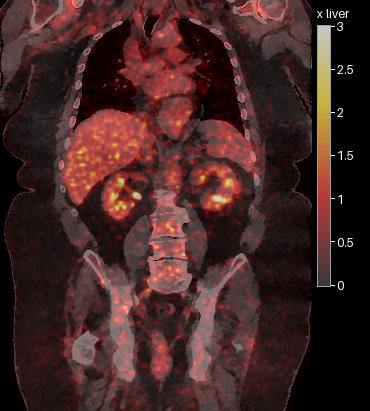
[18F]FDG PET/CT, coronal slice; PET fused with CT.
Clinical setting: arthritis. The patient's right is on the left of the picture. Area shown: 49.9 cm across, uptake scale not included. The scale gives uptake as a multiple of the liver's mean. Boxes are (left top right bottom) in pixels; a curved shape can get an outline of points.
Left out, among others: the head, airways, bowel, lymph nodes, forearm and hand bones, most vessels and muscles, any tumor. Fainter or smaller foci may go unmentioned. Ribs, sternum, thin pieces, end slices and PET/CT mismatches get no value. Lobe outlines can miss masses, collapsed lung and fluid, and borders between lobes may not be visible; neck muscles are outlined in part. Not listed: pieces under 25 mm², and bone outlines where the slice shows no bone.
The plane lies in the middle of the trunk.
| Structure | Location | Uptake |
|---|---|---|
| left adrenal gland | (186 150 200 161) | - |
| right adrenal gland | (140 157 142 163) | - |
| left kidney | (189 160 237 208) | mean uptake 1.1 times the liver's |
| right kidney | (101 171 132 218) | mean uptake 1.2 times the liver's |
| liver | (63 109 144 204) | here 1.0 times the whole liver's mean |
| left lower lobe | (198 95 243 134) | mean uptake 0.2 times the liver's |
| right lower lobe | outline 133,92 130,97 132,100 132,109 130,111 112,108 111,106 104,106 103,108 102,106 79,120 74,126 79,106 86,105 99,97 122,96 | mean uptake 0.2 times the liver's |
| right middle lobe | (79 72 134 105) | mean uptake 0.2 times the liver's |
| left upper lobe | (179 17 237 103) | mean uptake 0.2 times the liver's |
| right upper lobe | (82 20 129 80) | mean uptake 0.1 times the liver's |
| spleen | (197 120 249 170) | mean uptake 0.6 times the liver's |
| left atrium | (145 69 187 96) | mean uptake 0.8 times the liver's |
| aorta | (163 152 179 186) and (152 29 179 45) | mean uptake 0.8 times the liver's |
| inferior vena cava | outline 136,120 140,120 144,124 146,130 146,141 148,142 148,145 150,146 151,150 150,156 147,156 146,160 143,163 142,158 143,150 141,144 145,135 145,131 143,127 138,124 138,121 and (140 112 142 115) | - |
| pulmonary artery | (140 49 182 73) | mean uptake 0.8 times the liver's |
| left gluteus maximus | (216 369 239 410) and (237 326 251 339) | mean uptake 0.2 times the liver's |
| right gluteus maximus | (86 381 100 405) | mean uptake 0.2 times the liver's |
| left gluteus medius | (222 265 256 334) | mean uptake 0.2 times the liver's |
| right gluteus medius | (69 262 96 334) | mean uptake 0.2 times the liver's |
| right gluteus minimus | outline 96,281 100,284 109,297 109,305 107,306 107,309 105,309 102,304 101,291 and (97 324 105 331) | - |
| left psoas | (183 202 204 264) | mean uptake 0.2 times the liver's |
| left iliacus | (204 264 229 286) | mean uptake 0.2 times the liver's |
| right psoas | (124 217 149 268) | mean uptake 0.2 times the liver's |
| right iliopsoas | (102 262 128 288) | mean uptake 0.3 times the liver's |
| left ilium and ischium | outline 239,252 242,252 246,260 228,277 215,296 212,329 209,339 203,346 209,354 209,363 204,371 204,378 196,381 189,375 193,365 192,341 201,315 197,309 196,300 202,289 212,289 222,279 229,271 235,256 | mean uptake 0.4 times the liver's |
| right hip bone | outline 87,249 92,250 97,255 104,275 113,285 121,290 125,290 127,287 131,303 125,316 132,340 131,366 134,371 134,375 130,380 119,376 118,367 112,360 112,356 118,346 112,339 109,329 110,316 112,315 112,296 93,267 84,258 83,254 | mean uptake 0.5 times the liver's |
| sacrum | (147 279 188 293) | mean uptake 0.3 times the liver's |
| left femur | (235 344 240 350) | - |
| right femur | (72 331 96 364) | mean uptake 0.2 times the liver's |
| left humerus | (257 0 286 19) | mean uptake 0.5 times the liver's |
| right humerus | (30 0 62 30) | mean uptake 0.4 times the liver's |
| left scapula | (233 0 267 21) | mean uptake 0.7 times the liver's |
| right scapula | (71 0 83 6) | - |
| vertebrae (parts of four levels) | (151 194 179 214) and (149 216 185 236) and (149 239 187 258) and (147 259 189 280) | mean uptake 0.7 times the liver's |
| right ribs | (112 21 121 28) and (93 32 101 39) and (83 47 89 55) and (77 64 84 71) and (75 80 81 89) and (73 99 79 108) and (69 116 75 126) and (65 137 69 148) and (59 160 62 169) and (60 185 64 191) and (71 209 76 215) | - |
| left ribs | (190 19 199 24) and (210 29 220 34) and (224 42 231 49) and (230 57 236 66) and (235 76 239 84) and (237 92 243 101) and (240 109 246 119) and (244 130 248 140) and (250 152 255 161) and (254 175 259 185) and (249 205 253 213) | - |
On PET there is increased uptake at (201 176 203 179), (212 196 226 201) and (226 180 229 184), in or next to the left kidney (brightest of these: peak above 3 times the liver's mean, the top of the scale). On PET there is increased uptake at (115 201 125 209), (118 179 123 185) and (133 192 140 199), in or next to the right kidney (highest among them: peak above 3 times the liver's mean, the top of the scale).